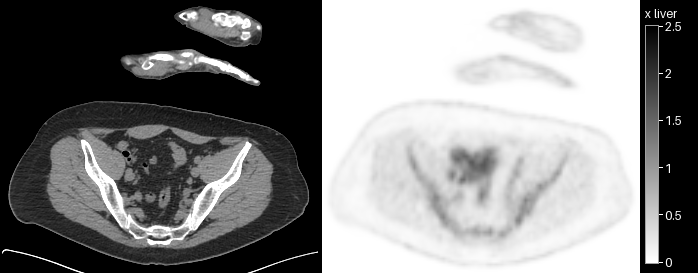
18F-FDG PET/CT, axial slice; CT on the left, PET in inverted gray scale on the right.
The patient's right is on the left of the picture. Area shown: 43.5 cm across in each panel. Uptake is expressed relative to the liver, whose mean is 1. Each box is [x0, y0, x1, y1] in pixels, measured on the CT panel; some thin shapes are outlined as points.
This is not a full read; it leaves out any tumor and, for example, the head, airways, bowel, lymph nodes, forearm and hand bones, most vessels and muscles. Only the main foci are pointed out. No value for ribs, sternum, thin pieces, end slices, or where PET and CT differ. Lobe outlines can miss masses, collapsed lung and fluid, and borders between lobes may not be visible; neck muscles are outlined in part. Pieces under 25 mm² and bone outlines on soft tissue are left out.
Pelvis.
| Structure | Location | Uptake |
|---|---|---|
| left iliac artery | [194, 156, 199, 163] | - |
| right iliac artery | [126, 168, 131, 172] | - |
| left iliac vein | [191, 167, 198, 176] | - |
| right iliac vein | [125, 171, 134, 180] | - |
| left gluteus maximus | outline 260,202 264,204 260,214 242,225 199,243 188,243 193,235 211,224 236,216 | mean uptake 0.2 times the liver's |
| right gluteus maximus | outline 50,187 54,187 63,195 114,224 128,236 130,242 115,240 63,214 52,203 49,195 | mean uptake 0.3 times the liver's |
| left gluteus medius | outline 260,156 270,165 269,188 266,193 247,205 215,217 213,213 222,202 254,174 | mean uptake 0.3 times the liver's |
| right gluteus medius | outline 60,143 67,144 69,162 74,175 101,202 101,208 91,206 77,197 64,193 51,183 52,151 | mean uptake 0.3 times the liver's |
| left gluteus minimus | outline 251,150 258,154 258,158 248,180 223,195 223,192 239,177 245,155 | mean uptake 0.3 times the liver's |
| right gluteus minimus | outline 71,141 79,145 84,169 96,185 97,192 85,184 75,171 71,155 | mean uptake 0.3 times the liver's |
| left iliopsoas | [197, 143, 243, 182] | mean uptake 0.3 times the liver's |
| right iliopsoas | [84, 133, 124, 177] | mean uptake 0.4 times the liver's |
| left ilium | outline 247,142 250,143 250,147 241,162 238,177 222,190 213,207 193,229 191,218 197,197 209,183 216,181 230,169 | mean uptake 0.8 times the liver's |
| right ilium | outline 82,140 90,145 97,165 114,182 122,199 126,221 120,223 117,221 107,207 100,187 86,171 | mean uptake 0.8 times the liver's |
| sacrum | [127, 215, 191, 244] | mean uptake 0.7 times the liver's |